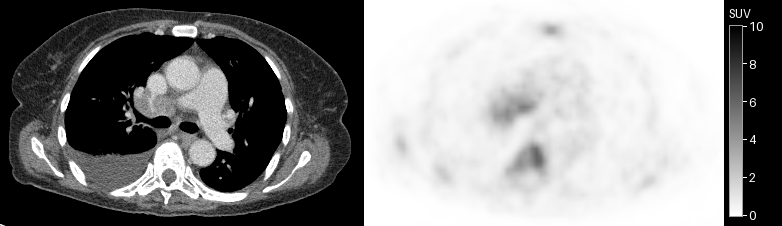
PET/CT with FDG, axial slice; left: CT; right: PET, darker meaning more uptake.
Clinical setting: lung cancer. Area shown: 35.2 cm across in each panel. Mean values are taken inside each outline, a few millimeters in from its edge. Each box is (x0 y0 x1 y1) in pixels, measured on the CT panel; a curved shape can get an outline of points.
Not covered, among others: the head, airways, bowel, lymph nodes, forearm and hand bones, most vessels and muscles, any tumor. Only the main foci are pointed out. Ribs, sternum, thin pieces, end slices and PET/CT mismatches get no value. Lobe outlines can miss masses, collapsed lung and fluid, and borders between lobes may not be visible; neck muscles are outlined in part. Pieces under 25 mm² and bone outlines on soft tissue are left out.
Chest.
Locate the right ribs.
At (78 48 97 71) and (61 94 69 111) and (58 128 65 145) and (70 162 85 184) and outline 149,165 153,171 152,176 132,195 113,195 113,191 125,188 138,180.
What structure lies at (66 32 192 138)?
Right upper lobe, SUVmean 0.5.
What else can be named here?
Right lower lobe: (66 129 156 153); SUVmean 0.5
Right deep back muscles: (135 191 162 204)
Sternum: (173 25 196 36)
Left ribs: (266 57 279 78) and (286 100 293 111) and (283 126 289 144) and (264 156 277 179) and outline 187,168 203,186 212,191 245,196 234,201 206,198 185,177
Left lower lobe: (200 151 262 191); SUVmean 0.5
Left upper lobe: (197 37 286 170); SUVmean 0.4
Right scapula: (31 138 61 175)
Vertebrae (parts of two levels): (138 144 198 198) and (162 193 169 202)
Aorta: (166 57 199 90) and (189 139 216 165); SUVmean 1.2
Pulmonary artery: (175 68 229 147); SUVmean 1.1
Left deep back muscles: (170 192 203 207); SUVmean 0.4
Left scapula: (264 151 310 191)
There is a focus of increased uptake in the chest, near the midline (peak SUV 5.0 in this picture), at (154 104 163 110).